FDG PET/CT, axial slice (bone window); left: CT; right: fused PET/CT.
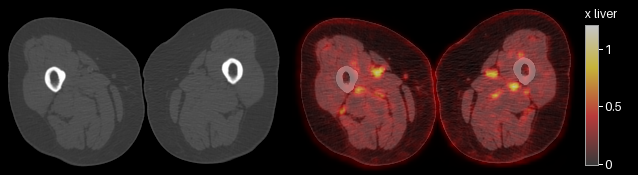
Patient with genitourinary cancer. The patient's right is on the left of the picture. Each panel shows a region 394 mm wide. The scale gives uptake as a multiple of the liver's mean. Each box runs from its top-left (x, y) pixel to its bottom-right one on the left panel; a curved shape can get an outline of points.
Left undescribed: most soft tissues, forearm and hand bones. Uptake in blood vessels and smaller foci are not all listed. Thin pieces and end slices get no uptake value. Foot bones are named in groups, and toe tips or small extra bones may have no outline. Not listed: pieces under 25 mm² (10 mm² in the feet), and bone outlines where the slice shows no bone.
Thigh level.
Structures:
Left femur: (221, 57) to (243, 84); mean uptake 0.2 times the liver's
Right femur: (44, 66) to (65, 92); mean uptake 0.2 times the liver's